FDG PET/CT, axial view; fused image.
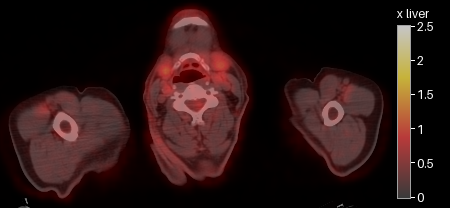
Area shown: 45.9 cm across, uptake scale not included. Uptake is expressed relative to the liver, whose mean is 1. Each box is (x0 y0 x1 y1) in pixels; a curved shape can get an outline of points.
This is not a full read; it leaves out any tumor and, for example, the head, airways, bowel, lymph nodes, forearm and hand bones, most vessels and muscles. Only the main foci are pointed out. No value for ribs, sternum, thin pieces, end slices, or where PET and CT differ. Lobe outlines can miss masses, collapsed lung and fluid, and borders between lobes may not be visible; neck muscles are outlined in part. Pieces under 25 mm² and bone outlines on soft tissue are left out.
Level of the middle cervical spine.
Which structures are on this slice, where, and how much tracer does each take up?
On this slice:
Left humerus: (323 102 343 126); mean uptake 0.3 times the liver's
Right humerus: (54 113 77 141); mean uptake 0.4 times the liver's
Cervical vertebra: (172 84 217 125); mean uptake 0.5 times the liver's